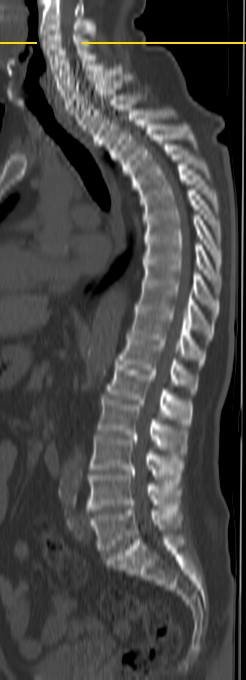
The yellow line on this side view shows where the following axial slice lies.
The slice is at C3.
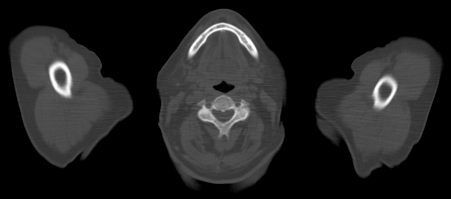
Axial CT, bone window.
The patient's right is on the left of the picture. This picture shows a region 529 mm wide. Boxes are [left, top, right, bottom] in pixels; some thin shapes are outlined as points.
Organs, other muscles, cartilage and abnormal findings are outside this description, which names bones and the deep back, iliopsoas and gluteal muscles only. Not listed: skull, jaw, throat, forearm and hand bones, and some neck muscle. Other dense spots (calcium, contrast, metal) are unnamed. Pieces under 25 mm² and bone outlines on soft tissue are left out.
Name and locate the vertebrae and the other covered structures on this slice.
C3: [197, 95, 249, 138]. The left humerus is at [372, 75, 397, 109]. Right humerus at [49, 60, 71, 97].